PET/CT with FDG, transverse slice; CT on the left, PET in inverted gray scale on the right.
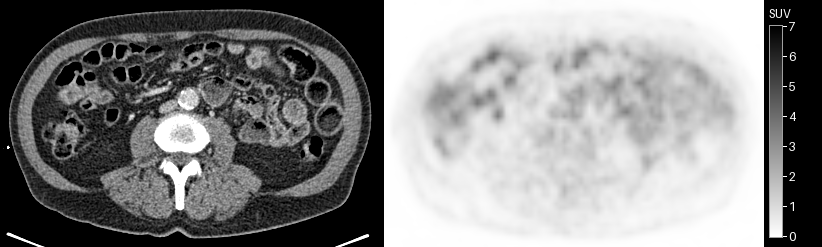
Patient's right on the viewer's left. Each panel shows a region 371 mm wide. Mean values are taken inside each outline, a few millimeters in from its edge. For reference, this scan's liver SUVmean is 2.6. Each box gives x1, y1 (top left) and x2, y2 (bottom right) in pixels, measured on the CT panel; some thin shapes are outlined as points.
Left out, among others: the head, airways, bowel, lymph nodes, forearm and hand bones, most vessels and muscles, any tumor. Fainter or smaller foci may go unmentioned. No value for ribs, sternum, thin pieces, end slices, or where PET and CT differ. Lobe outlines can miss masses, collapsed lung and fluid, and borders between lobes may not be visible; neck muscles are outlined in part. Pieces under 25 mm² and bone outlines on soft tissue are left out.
Abdomen.
Aorta x1=177 y1=88 x2=199 y2=108: SUVmean about 2.3, similar to the liver. The inferior vena cava is at x1=160 y1=100 x2=176 y2=113. The left deep back muscles are at x1=188 y1=172 x2=245 y2=217, SUVmean about 0.8. Right deep back muscles x1=112 y1=174 x2=171 y2=214: SUVmean about 0.7. The left psoas is at x1=209 y1=118 x2=233 y2=160, SUVmean about 1.0. Right psoas, x1=131 y1=118 x2=153 y2=159, SUVmean about 0.9. The vertebrae (parts of two levels) are at x1=155 y1=117 x2=208 y2=151 and x1=160 y1=160 x2=165 y2=168 and x1=192 y1=161 x2=200 y2=174 and x1=165 y1=163 x2=196 y2=208, SUVmean about 1.3.